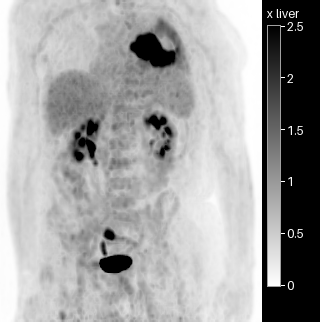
FDG PET maximum intensity projection (MIP), seen from 25° left of the front (left anterior oblique), shoulders to thighs, in inverted gray scale.
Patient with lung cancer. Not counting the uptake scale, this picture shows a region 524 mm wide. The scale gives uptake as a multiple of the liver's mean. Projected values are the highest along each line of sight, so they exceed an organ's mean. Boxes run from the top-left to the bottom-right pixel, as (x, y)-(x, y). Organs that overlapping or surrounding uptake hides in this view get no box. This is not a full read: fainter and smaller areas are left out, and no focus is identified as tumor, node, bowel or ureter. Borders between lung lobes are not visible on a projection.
Visible uptake, head to foot:
- Liver: (43, 69)-(133, 137); around 1.1 on the scale as projected
- Spleen: (143, 66)-(194, 122); around 1.0 on the scale as projected
- Left kidney: (137, 111)-(178, 167); peak above the display maximum of 2.5 x liver
- Right kidney: (62, 115)-(104, 170); peak above the display maximum of 2.5 x liver
- Bladder: (97, 254)-(134, 275); peak above the display maximum of 2.5 x liver
An area of increased uptake lies in the chest, left of the midline, covering (128, 19)-(182, 70); peak above the display maximum of 2.5 x liver.
Further areas of uptake project over the abdomen or pelvis at (103, 229)-(116, 240) and (101, 241)-(107, 255); highest among them: peak above the display maximum of 2.5 x liver.